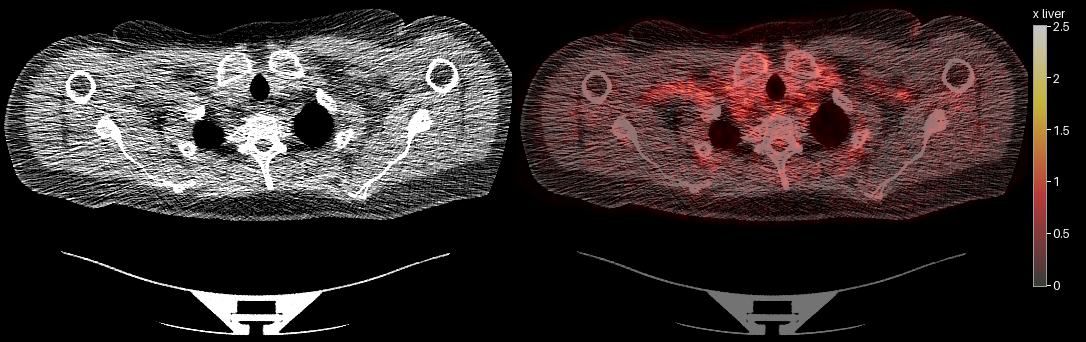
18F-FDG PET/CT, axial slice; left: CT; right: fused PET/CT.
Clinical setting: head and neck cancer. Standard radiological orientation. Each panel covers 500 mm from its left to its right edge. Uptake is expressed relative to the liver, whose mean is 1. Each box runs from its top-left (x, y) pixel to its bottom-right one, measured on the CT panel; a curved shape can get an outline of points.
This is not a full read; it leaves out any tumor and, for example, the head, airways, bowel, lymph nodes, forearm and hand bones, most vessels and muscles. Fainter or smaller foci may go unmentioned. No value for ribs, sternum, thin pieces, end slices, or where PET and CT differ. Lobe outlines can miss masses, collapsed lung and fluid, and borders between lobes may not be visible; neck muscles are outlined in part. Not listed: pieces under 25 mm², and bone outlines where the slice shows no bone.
The slice passes through the thoracic inlet.
Structures:
Left upper lobe: (298, 109) to (327, 143)
Right upper lobe: (198, 126) to (215, 146)
Left thyroid lobe: (264, 74) to (283, 96)
Right thyroid lobe: (235, 80) to (249, 100)
Left deep back muscles: (272, 156) to (302, 187); mean uptake 0.4 times the liver's
Right deep back muscles: (226, 156) to (261, 189); mean uptake 0.3 times the liver's
Left clavicle: (269, 50) to (304, 76); mean uptake 0.6 times the liver's
Right clavicle: (216, 53) to (251, 85); mean uptake 0.6 times the liver's
Left humerus: (425, 58) to (457, 94); mean uptake 0.2 times the liver's
Right humerus: (65, 70) to (95, 104); mean uptake 0.2 times the liver's
Left scapula: outline (421, 104) (428, 110) (431, 123) (426, 131) (412, 138) (406, 154) (395, 161) (406, 146) (408, 121) and (352, 164) to (390, 198); mean uptake 0.4 times the liver's
Right scapula: outline (106, 112) (119, 128) (124, 148) (134, 162) (123, 154) (116, 142) (102, 138) (96, 132) (95, 126) and (140, 166) to (190, 192); mean uptake 0.3 times the liver's
Vertebrae (parts of two levels): (248, 114) to (274, 122) and outline (269, 121) (276, 123) (279, 142) (285, 147) (268, 163) (270, 189) (266, 186) (260, 164) (249, 153) (239, 150) (248, 137) (249, 127) (258, 127); mean uptake 0.4 times the liver's
Right ribs: (187, 105) to (203, 120) and (227, 130) to (241, 140) and (179, 143) to (195, 157)
Left ribs: (318, 89) to (334, 111) and (282, 127) to (288, 134) and (336, 130) to (352, 147)